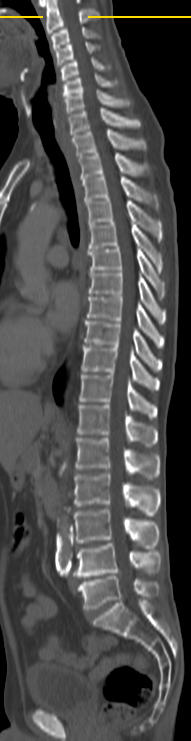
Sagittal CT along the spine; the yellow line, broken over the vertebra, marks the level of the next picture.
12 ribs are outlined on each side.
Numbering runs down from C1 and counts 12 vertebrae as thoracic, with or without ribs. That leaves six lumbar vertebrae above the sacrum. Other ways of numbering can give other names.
Level: C2.
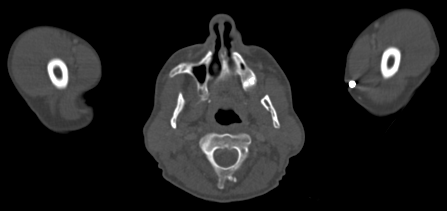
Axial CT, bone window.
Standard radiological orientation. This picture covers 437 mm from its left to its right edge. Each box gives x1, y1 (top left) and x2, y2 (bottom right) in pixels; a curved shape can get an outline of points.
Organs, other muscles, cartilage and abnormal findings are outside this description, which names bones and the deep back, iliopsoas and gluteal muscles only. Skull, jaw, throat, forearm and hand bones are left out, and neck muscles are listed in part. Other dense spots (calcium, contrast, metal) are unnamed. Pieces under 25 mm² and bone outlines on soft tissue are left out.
On this slice:
- C2 vertebra: x1=202 y1=133 x2=251 y2=188
- Left humerus: x1=380 y1=45 x2=400 y2=79
- Right humerus: x1=47 y1=57 x2=68 y2=89